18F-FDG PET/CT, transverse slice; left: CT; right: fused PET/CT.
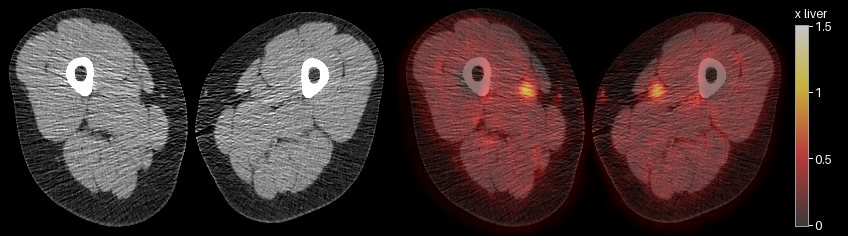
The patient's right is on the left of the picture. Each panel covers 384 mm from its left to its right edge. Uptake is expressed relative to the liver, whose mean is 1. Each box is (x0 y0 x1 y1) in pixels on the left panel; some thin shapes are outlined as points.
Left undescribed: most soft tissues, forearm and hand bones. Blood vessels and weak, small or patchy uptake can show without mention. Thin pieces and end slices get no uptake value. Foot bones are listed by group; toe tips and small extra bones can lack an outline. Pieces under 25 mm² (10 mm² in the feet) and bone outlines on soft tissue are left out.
Thighs.
[{"structure": "left femur", "location": "(301 57 329 98)", "uptake": "about 0.1 x liver"}, {"structure": "right femur", "location": "(66 56 93 96)", "uptake": "about 0.2 x liver"}]